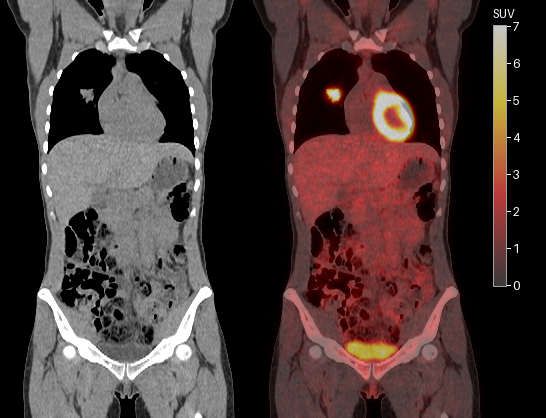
[18F]FDG PET/CT, coronal reformat; CT on the left, PET fused with CT on the right.
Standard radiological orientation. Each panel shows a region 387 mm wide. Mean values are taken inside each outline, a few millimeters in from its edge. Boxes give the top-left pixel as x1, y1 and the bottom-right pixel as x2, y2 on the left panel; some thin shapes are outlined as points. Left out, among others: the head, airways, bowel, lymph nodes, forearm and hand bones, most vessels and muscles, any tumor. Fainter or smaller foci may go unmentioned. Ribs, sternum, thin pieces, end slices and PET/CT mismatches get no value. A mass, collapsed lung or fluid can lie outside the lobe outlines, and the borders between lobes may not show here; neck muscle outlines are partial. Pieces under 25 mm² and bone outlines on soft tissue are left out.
The plane lies in the middle of the trunk.
Anatomy and uptake:
- Urinary bladder: x1=99 y1=343 x2=149 y2=361; peak SUV 6.2 in this picture
- Gallbladder: x1=91 y1=191 x2=98 y2=203
- Liver: x1=47 y1=135 x2=190 y2=226; SUVmean 1.8
- Left lower lobe: x1=159 y1=122 x2=194 y2=153; SUVmean 0.6
- Right lower lobe: x1=48 y1=120 x2=99 y2=149; SUVmean 0.4
- Right middle lobe: x1=51 y1=88 x2=103 y2=132; SUVmean 0.3
- Left upper lobe: x1=126 y1=51 x2=191 y2=130; SUVmean 0.6
- Right upper lobe: x1=54 y1=51 x2=114 y2=89; SUVmean 0.4
- Pancreas: x1=103 y1=195 x2=128 y2=215 and x1=132 y1=189 x2=151 y2=203; SUVmean 1.9
- Spleen: x1=189 y1=182 x2=191 y2=185
- Stomach: x1=148 y1=154 x2=187 y2=200; SUVmean 1.1
- Myocardium: outline 142,94 151,97 151,100 154,101 154,104 165,118 165,128 161,136 156,140 140,140 128,125 127,112 129,105 134,97; above SUV 7, the top of the scale
- Right atrium: x1=97 y1=84 x2=119 y2=130; SUVmean 1.1
- Left ventricle: x1=134 y1=103 x2=161 y2=136; SUVmean 4.0
- Right ventricle: outline 127,82 134,86 141,86 143,92 141,95 136,95 131,99 126,112 128,128 139,140 125,140 113,132 114,127 120,121 120,99 132,96; SUVmean 1.6
- Aorta: x1=112 y1=64 x2=121 y2=78
- Left external iliac artery: x1=155 y1=322 x2=159 y2=329
- Right external iliac artery: x1=91 y1=328 x2=94 y2=333
- Left external iliac or femoral vein: x1=155 y1=330 x2=160 y2=342
- Right external iliac or femoral vein: x1=91 y1=334 x2=96 y2=342
- Pulmonary artery: x1=125 y1=73 x2=141 y2=85; SUVmean 1.0
- Left gluteus medius: x1=199 y1=304 x2=217 y2=346; SUVmean 0.6
- Right gluteus medius: x1=33 y1=313 x2=44 y2=348; SUVmean 0.6
- Left gluteus minimus: x1=194 y1=304 x2=206 y2=351; SUVmean 0.6
- Right gluteus minimus: x1=43 y1=302 x2=55 y2=340; SUVmean 0.8
- Left iliopsoas: x1=159 y1=296 x2=195 y2=335 and x1=174 y1=360 x2=196 y2=387; SUVmean 0.8
- Right iliopsoas: x1=59 y1=302 x2=89 y2=338 and x1=57 y1=364 x2=76 y2=385; SUVmean 0.7
- Left ilium, acetabulum and pubic bone: outline 202,287 208,287 210,293 196,304 190,331 186,338 179,338 175,341 168,357 145,366 133,377 133,380 129,380 126,372 127,364 144,358 162,339 174,336 177,333 187,309 192,305 197,292; SUVmean 1.7
- Right ilium, acetabulum and pubic bone: outline 40,289 47,289 50,292 55,305 58,306 75,336 80,339 86,339 101,354 122,364 121,380 97,361 89,361 86,357 80,355 78,347 70,340 63,338 54,318 52,307 44,299 38,297; SUVmean 1.5
- Left clavicle: x1=130 y1=30 x2=139 y2=42
- Right clavicle: x1=103 y1=32 x2=111 y2=40
- Left femur: x1=175 y1=343 x2=190 y2=359 and x1=195 y1=412 x2=201 y2=417
- Right femur: x1=63 y1=345 x2=74 y2=359
- Sternum: x1=108 y1=37 x2=135 y2=50
- Right ribs: x1=73 y1=52 x2=77 y2=59 and x1=57 y1=71 x2=61 y2=78 and x1=49 y1=86 x2=53 y2=95 and x1=47 y1=107 x2=50 y2=113 and x1=45 y1=122 x2=48 y2=132 and x1=43 y1=142 x2=47 y2=151 and x1=42 y1=163 x2=45 y2=173 and x1=46 y1=186 x2=51 y2=196
- Left ribs: x1=164 y1=54 x2=168 y2=61 and x1=181 y1=71 x2=185 y2=78 and x1=188 y1=88 x2=192 y2=95 and x1=190 y1=105 x2=193 y2=113 and x1=193 y1=120 x2=196 y2=128 and x1=194 y1=139 x2=198 y2=147 and x1=195 y1=159 x2=198 y2=168 and x1=195 y1=180 x2=198 y2=188 and x1=191 y1=208 x2=194 y2=215
Focal uptake in the right lung field, in or next to the right middle lobe, at x1=79 y1=86 x2=94 y2=102: peak above SUV 7, the top of the scale.